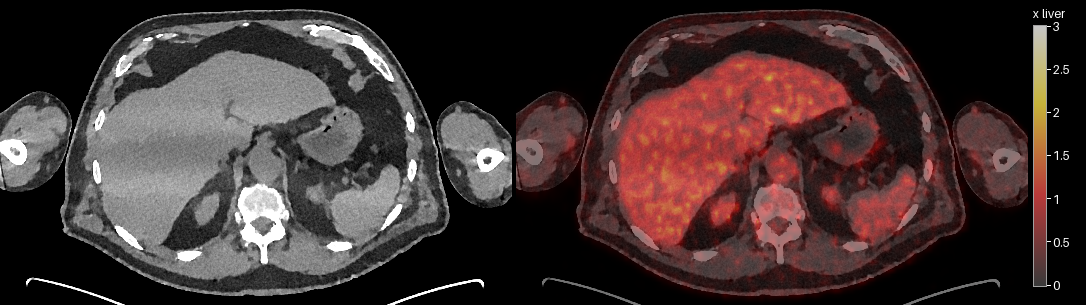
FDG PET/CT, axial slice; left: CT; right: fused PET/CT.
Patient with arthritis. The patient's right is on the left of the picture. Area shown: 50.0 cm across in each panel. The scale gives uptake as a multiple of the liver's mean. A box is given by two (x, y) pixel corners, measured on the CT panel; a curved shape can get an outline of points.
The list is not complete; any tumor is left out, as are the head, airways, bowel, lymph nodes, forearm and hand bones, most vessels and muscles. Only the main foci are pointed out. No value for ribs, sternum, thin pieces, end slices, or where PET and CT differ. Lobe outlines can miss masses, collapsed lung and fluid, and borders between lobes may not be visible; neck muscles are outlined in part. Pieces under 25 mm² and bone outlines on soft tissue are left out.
Abdomen.
[{"structure": "left adrenal gland", "location": "(295, 160)-(304, 171)"}, {"structure": "right adrenal gland", "location": "(218, 157)-(228, 171)"}, {"structure": "left kidney", "location": "(305, 186)-(321, 204)"}, {"structure": "right kidney", "location": "(193, 191)-(220, 225)"}, {"structure": "liver", "location": "(100, 49)-(334, 245)", "uptake": "mean uptake on this slice 1.0 times the whole liver's mean"}, {"structure": "spleen", "location": "(330, 166)-(400, 236)", "uptake": "mean uptake 0.7 times the liver's"}, {"structure": "stomach", "location": "(298, 106)-(363, 164)", "uptake": "mean uptake 0.3 times the liver's"}, {"structure": "aorta", "location": "(249, 149)-(281, 181)", "uptake": "mean uptake 0.8 times the liver's"}, {"structure": "inferior vena cava", "location": "(222, 143)-(234, 158)"}, {"structure": "portal and splenic vein", "location": "(342, 175)-(360, 188)"}, {"structure": "left deep back muscles", "location": "(269, 237)-(336, 271)", "uptake": "mean uptake 0.2 times the liver's"}, {"structure": "right deep back muscles", "location": "(191, 241)-(257, 276)", "uptake": "mean uptake 0.2 times the liver's"}, {"structure": "left humerus", "location": "(477, 148)-(504, 171)", "uptake": "mean uptake 0.2 times the liver's"}, {"structure": "right humerus", "location": "(0, 139)-(26, 165)", "uptake": "mean uptake 0.2 times the liver's"}, {"structure": "vertebrae (parts of two levels)", "location": "(239, 185)-(283, 236) and outline (272, 232) (283, 234) (280, 239) (269, 241) (266, 245) (268, 260) (261, 262) (261, 248) (252, 240) (245, 240) (242, 237) (249, 234) (260, 234) (264, 237)", "uptake": "mean uptake 0.7 times the liver's"}, {"structure": "right ribs", "location": "(117, 61)-(120, 76) and (95, 110)-(103, 128) and (94, 160)-(100, 182) and (115, 226)-(142, 249) and (177, 250)-(201, 260)"}, {"structure": "left ribs", "location": "(368, 50)-(393, 80) and (406, 112)-(413, 131) and (409, 160)-(416, 180) and (381, 204)-(400, 228) and (326, 241)-(351, 250)"}]